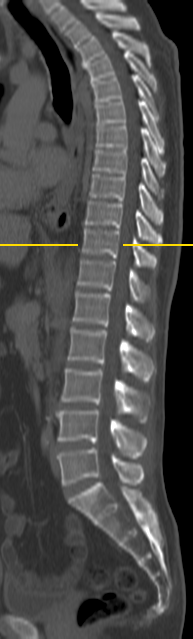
Sagittal CT along the spine; the yellow line, broken over the vertebra, marks the level of the next picture.
Level: T11.
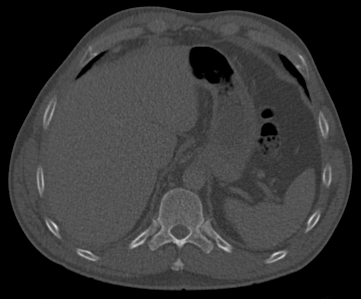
CT, axial slice, bone window.
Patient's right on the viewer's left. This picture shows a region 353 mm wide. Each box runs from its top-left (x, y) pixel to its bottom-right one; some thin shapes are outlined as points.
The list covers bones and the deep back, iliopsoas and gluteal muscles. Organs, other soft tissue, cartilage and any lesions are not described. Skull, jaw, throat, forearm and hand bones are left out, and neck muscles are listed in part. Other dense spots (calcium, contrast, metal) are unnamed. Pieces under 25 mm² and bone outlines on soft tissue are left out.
On this slice:
Part of T10: (172, 259) to (182, 270)
T11 vertebra: (148, 188) to (213, 253)
Left 6th rib: (296, 54) to (308, 76)
Left 7th rib: (319, 112) to (327, 138)
Left 8th rib: (323, 166) to (330, 187)
Left 9th rib: (305, 211) to (319, 233)
Left 10th rib: (265, 251) to (285, 262)
Left 11th rib: (203, 220) to (230, 251)
Right 6th rib: (80, 46) to (93, 65)
Right 7th rib: (43, 100) to (54, 128)
Right 8th rib: (37, 168) to (44, 196)
Right 9th rib: (46, 219) to (61, 238)
Right 10th rib: (77, 249) to (99, 261)
Right 11th rib: (130, 220) to (157, 247)
Left deep back muscles: (185, 248) to (250, 275)
Right deep back muscles: (112, 246) to (173, 270)